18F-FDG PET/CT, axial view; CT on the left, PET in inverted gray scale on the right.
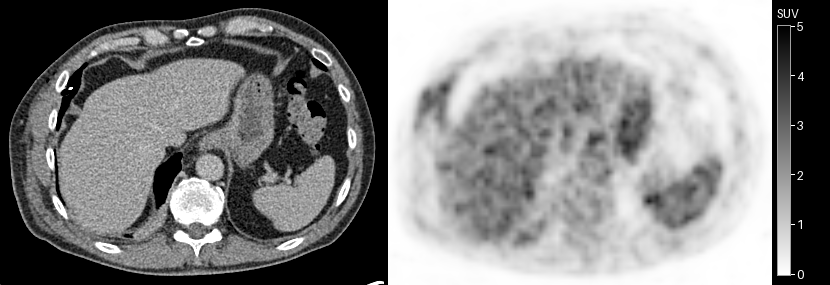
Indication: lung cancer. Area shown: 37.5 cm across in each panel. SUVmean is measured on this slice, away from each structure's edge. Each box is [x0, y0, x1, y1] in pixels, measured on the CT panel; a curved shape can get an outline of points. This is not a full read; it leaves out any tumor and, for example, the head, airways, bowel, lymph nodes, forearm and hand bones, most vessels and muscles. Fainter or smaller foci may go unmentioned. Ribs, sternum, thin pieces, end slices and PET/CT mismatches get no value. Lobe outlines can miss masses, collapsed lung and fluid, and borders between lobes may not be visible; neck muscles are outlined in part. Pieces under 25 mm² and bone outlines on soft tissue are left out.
Level of the lung bases and upper abdomen.
[{"structure": "liver", "location": "[59, 59, 244, 232]", "uptake": "SUVmean about 2.4"}, {"structure": "right lower lobe", "location": "[154, 153, 181, 206]"}, {"structure": "right middle lobe", "location": "outline 82,67 80,83 75,93 70,97 69,103 61,116 59,114 61,113 62,99 68,95 67,91 72,90 74,87 68,84 70,79"}, {"structure": "left upper lobe", "location": "[315, 60, 323, 67]"}, {"structure": "spleen", "location": "[251, 156, 334, 230]", "uptake": "SUVmean about 2.7"}, {"structure": "stomach", "location": "[219, 74, 274, 166]", "uptake": "SUVmean about 2.6; within 1 cm of its outline or inside it: peak SUV 4.3 in this picture"}, {"structure": "aorta", "location": "[196, 154, 224, 179]", "uptake": "SUVmean about 2.1"}, {"structure": "inferior vena cava", "location": "[164, 136, 181, 146]"}, {"structure": "left deep back muscles", "location": "[202, 242, 266, 264]", "uptake": "SUVmean about 0.9"}, {"structure": "right deep back muscles", "location": "[131, 241, 192, 263]", "uptake": "SUVmean about 0.9"}, {"structure": "sternum", "location": "[187, 37, 202, 45]"}, {"structure": "vertebrae (parts of two levels)", "location": "[171, 179, 221, 224] and [207, 230, 218, 235] and outline 174,234 189,237 194,241 204,237 216,236 220,236 220,240 207,241 198,248 196,253 194,248 186,241 176,240"}, {"structure": "right ribs", "location": "[56, 71, 67, 90] and [50, 111, 56, 129] and [47, 150, 53, 169] and [53, 197, 67, 218] and [96, 242, 120, 252]"}, {"structure": "left ribs", "location": "[313, 49, 330, 66] and [339, 85, 349, 101] and [348, 130, 355, 149] and [336, 180, 349, 206] and [278, 239, 301, 249]"}]